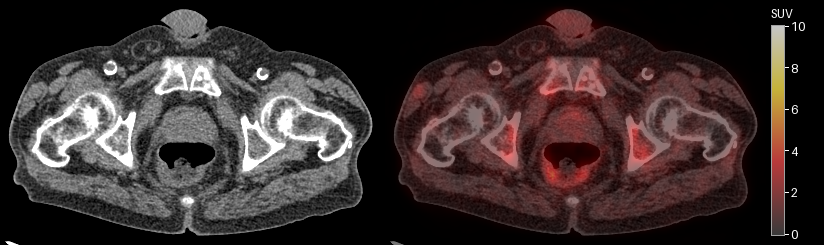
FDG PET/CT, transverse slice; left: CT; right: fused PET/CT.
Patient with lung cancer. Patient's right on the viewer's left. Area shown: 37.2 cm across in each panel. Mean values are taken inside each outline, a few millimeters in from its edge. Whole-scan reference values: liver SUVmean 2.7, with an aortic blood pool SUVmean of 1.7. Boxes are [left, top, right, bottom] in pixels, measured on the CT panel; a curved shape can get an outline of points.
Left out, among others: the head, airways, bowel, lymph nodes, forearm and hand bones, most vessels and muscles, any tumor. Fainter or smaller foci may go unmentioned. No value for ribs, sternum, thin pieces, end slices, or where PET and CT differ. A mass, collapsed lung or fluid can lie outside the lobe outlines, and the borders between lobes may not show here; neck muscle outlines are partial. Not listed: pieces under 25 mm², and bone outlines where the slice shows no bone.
The slice passes through the pelvis.
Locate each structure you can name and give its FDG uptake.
[{"structure": "left femoral artery", "location": "[257, 67, 268, 79]"}, {"structure": "right femoral artery", "location": "[104, 61, 115, 74]"}, {"structure": "left gluteus maximus", "location": "[207, 166, 345, 217]", "uptake": "SUVmean 0.9"}, {"structure": "right gluteus maximus", "location": "[38, 171, 166, 216]", "uptake": "SUVmean 0.8"}, {"structure": "left iliopsoas", "location": "[272, 72, 314, 102]", "uptake": "SUVmean 1.0"}, {"structure": "right iliopsoas", "location": "[69, 70, 102, 91]", "uptake": "SUVmean 1.0"}, {"structure": "left acetabulum and ischium", "location": "[241, 115, 285, 171]", "uptake": "SUVmean 2.1"}, {"structure": "left pubic bone", "location": "[190, 61, 220, 96]", "uptake": "SUVmean 1.9"}, {"structure": "right acetabulum and ischium", "location": "[96, 112, 136, 168]", "uptake": "SUVmean 1.9"}, {"structure": "right pubic bone", "location": "[155, 58, 186, 94]", "uptake": "SUVmean 1.9"}, {"structure": "coccyx or lowest sacrum", "location": "[183, 195, 192, 205]"}, {"structure": "left femur", "location": "[259, 94, 351, 161]", "uptake": "SUVmean 0.7"}, {"structure": "right femur", "location": "[32, 91, 117, 166]", "uptake": "SUVmean 0.7"}]